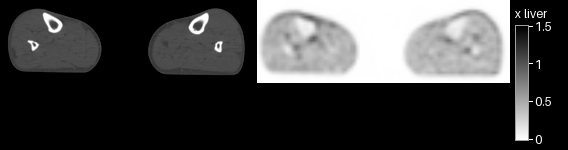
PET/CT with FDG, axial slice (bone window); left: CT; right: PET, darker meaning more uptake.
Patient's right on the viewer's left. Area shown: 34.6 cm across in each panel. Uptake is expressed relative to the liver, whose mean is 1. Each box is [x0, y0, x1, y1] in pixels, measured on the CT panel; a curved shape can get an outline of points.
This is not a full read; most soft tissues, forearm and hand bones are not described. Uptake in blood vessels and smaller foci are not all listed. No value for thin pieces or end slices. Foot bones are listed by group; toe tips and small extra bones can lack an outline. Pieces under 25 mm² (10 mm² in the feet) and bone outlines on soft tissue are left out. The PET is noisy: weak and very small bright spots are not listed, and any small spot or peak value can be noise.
Lower legs.
Left fibula at [214, 40, 222, 52]. Right fibula: [28, 40, 38, 50]. Left tibia, [188, 12, 209, 34], mean uptake 0.2 times the liver's. Right tibia, [42, 12, 62, 33], mean uptake 0.4 times the liver's.